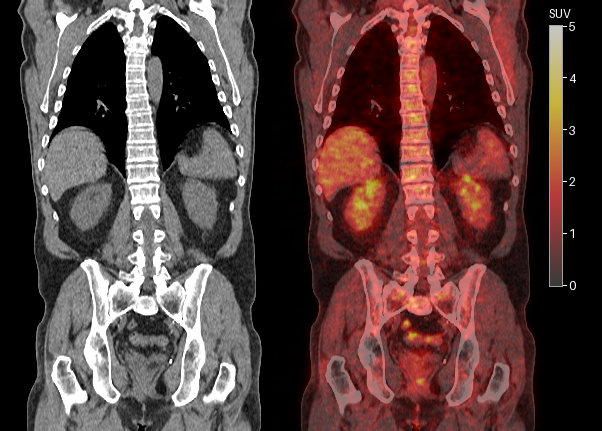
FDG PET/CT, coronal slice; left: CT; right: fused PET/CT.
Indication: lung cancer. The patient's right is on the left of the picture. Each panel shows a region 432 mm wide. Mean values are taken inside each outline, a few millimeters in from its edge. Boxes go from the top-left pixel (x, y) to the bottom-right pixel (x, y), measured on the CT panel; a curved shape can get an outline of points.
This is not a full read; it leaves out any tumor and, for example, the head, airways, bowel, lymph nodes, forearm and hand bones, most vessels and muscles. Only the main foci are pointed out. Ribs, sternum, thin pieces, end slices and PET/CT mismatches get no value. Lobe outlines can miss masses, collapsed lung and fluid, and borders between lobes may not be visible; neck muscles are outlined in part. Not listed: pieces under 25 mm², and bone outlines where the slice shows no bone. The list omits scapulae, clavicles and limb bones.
The plane lies in the back part of the trunk.
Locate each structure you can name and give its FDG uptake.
| Structure | Location | Uptake |
|---|---|---|
| left kidney | (182, 180) to (217, 226) | SUVmean about 2.1 |
| right kidney | (70, 184) to (111, 229) | SUVmean about 2.5 |
| liver | (44, 127) to (106, 200) | SUVmean about 2.1 |
| left lower lobe | (152, 43) to (229, 168) | SUVmean about 0.5 |
| right lower lobe | (51, 64) to (126, 173) | SUVmean about 0.5 |
| left upper lobe | (154, 17) to (208, 68) | SUVmean about 0.6 |
| right upper lobe | (69, 24) to (123, 76) | SUVmean about 0.5 |
| spleen | (177, 129) to (236, 179) | SUVmean about 1.4 |
| aorta | (147, 56) to (162, 106) | SUVmean about 1.6 |
| left deep back muscles | (143, 0) to (154, 5) | - |
| right deep back muscles | (113, 0) to (128, 8) | - |
| left gluteus maximus | (236, 339) to (246, 376) | - |
| left gluteus medius | (202, 272) to (245, 359) | SUVmean about 0.8 |
| right gluteus medius | (49, 268) to (87, 355) | SUVmean about 1.0 |
| left gluteus minimus | (204, 334) to (213, 346) | - |
| right gluteus minimus | outline (87, 313) (90, 313) (90, 321) (83, 346) (76, 353) (72, 353) (77, 337) (85, 329) (84, 320) | - |
| left psoas | (162, 191) to (180, 252) | SUVmean about 0.9 |
| right psoas | (113, 189) to (129, 252) | SUVmean about 0.8 |
| left hip bone | (171, 264) to (211, 406) | SUVmean about 1.0 |
| right hip bone | (80, 259) to (118, 402) | SUVmean about 1.0 |
| sacrum | (108, 281) to (156, 319) and (155, 281) to (184, 321) | SUVmean about 1.6 |
| vertebrae (parts of 17 levels) | (129, 0) to (142, 10) and (139, 4) to (158, 20) and (112, 7) to (134, 21) and (143, 21) to (149, 36) and (124, 22) to (132, 31) and (127, 37) to (147, 53) and (126, 52) to (144, 68) and (126, 69) to (145, 81) and (126, 82) to (147, 96) and (126, 97) to (150, 111) and (127, 112) to (152, 126) and (127, 127) to (154, 141) and (127, 144) to (156, 160) and (127, 163) to (158, 183) and (129, 184) to (159, 203) and (133, 206) to (142, 218) and (150, 206) to (158, 216) and (132, 230) to (142, 243) and (155, 230) to (164, 241) and (127, 247) to (144, 273) and (153, 247) to (170, 273) and (119, 266) to (143, 286) and (154, 266) to (168, 286) | SUVmean about 2.1 |
| right ribs | outline (107, 11) (111, 13) (109, 18) (99, 23) (97, 27) (94, 27) (87, 33) (87, 30) (92, 22) (97, 21) and (117, 24) to (123, 31) and (123, 36) to (127, 42) and (73, 47) to (79, 53) and (63, 67) to (69, 78) and (58, 84) to (64, 96) and (54, 101) to (61, 111) and (49, 116) to (56, 128) and (42, 135) to (48, 145) and (38, 157) to (43, 170) and (42, 186) to (47, 194) and (53, 212) to (57, 218) | - |
| left ribs | outline (160, 7) (164, 7) (176, 19) (179, 19) (180, 21) (187, 24) (187, 29) (189, 31) (183, 29) (177, 21) (167, 14) (159, 12) and (150, 21) to (155, 27) and (147, 36) to (151, 44) and (197, 41) to (203, 51) and (208, 60) to (214, 70) and (212, 75) to (218, 83) and (218, 92) to (225, 102) and (223, 107) to (231, 117) and (230, 124) to (237, 136) and (236, 144) to (242, 156) and (238, 176) to (243, 185) and (230, 202) to (232, 209) | - |